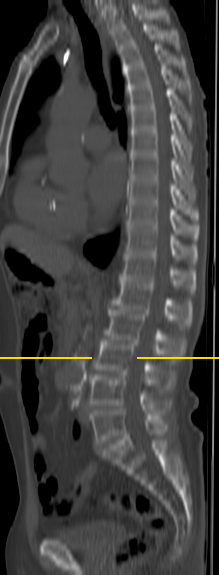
The yellow line on this side view shows where the following axial slice lies.
The line runs through the body of L3.
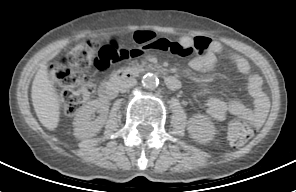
Axial CT, soft-tissue window.
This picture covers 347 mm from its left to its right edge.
Cross-sectional areas at the third lumbar vertebra:
Skeletal muscle: 122 cm², mean density 4 HU
Visceral fat: 95 cm²
Subcutaneous fat: 102 cm²